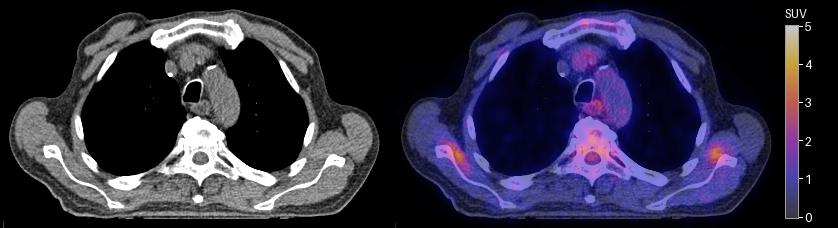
FDG PET/CT, axial slice; CT on the left, PET fused with CT on the right.
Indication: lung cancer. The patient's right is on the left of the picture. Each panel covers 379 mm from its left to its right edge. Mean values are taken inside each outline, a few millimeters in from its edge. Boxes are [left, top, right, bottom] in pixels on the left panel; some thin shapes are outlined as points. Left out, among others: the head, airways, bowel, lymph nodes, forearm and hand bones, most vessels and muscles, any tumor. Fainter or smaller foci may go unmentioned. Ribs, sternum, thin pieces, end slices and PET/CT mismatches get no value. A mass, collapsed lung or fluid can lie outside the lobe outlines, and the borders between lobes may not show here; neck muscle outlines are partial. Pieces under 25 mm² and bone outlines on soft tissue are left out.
Thoracic level.
Outlined structures:
- Lower lobe of the left lung: [271, 142, 299, 162]
- Lower lobe of the right lung: [99, 162, 152, 175]
- Upper lobe of the left lung: [223, 42, 307, 170]; mean SUV 0.3
- Upper lobe of the right lung: [82, 43, 185, 164]; mean SUV 0.3
- Aorta: [210, 74, 238, 122]; mean SUV 1.1
- Left paraspinal muscles: [205, 176, 235, 198]; mean SUV 0.9
- Right paraspinal muscles: [160, 174, 193, 198]; mean SUV 0.8
- Left scapula: outline 330,155 343,158 344,163 341,166 326,167 317,180 308,186 284,192 270,209 257,206 292,187 311,182
- Right scapula: outline 47,145 58,148 65,167 75,179 94,186 110,200 117,202 119,206 109,206 105,197 97,189 77,182 69,176 58,159 46,157 43,148
- Sternum: [166, 18, 229, 41]
- Vertebrae (parts of two levels): [185, 117, 219, 135] and outline 183,126 197,137 213,137 216,156 235,171 236,179 219,172 206,175 201,182 187,172 166,175 163,169 185,155 and [196, 196, 201, 201]; mean SUV 1.7
- Right ribs: [97, 54, 115, 79] and [76, 119, 82, 138] and [173, 142, 181, 154] and [83, 154, 96, 172] and [111, 173, 145, 188]
- Left ribs: [280, 62, 298, 92] and [303, 125, 312, 145] and outline 221,143 245,165 269,174 273,182 263,184 240,174 231,161 221,155 and [290, 160, 304, 175]
There is a focus of increased uptake in the chest, right of the midline, next to the right scapula (SUV up to 3.5 here), at [59, 148, 70, 161]. A focus of increased uptake lies in the chest, left of the midline, next to the left scapula, at [320, 148, 328, 161]; SUV up to 3.3 here.